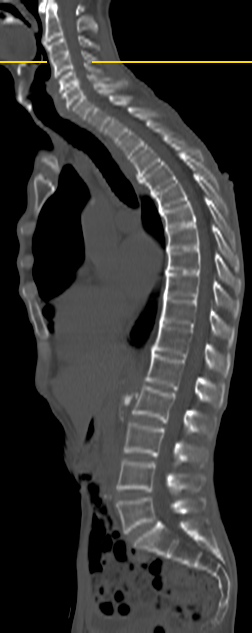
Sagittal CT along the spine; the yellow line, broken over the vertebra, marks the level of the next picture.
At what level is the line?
The line crosses the C4 vertebral body.
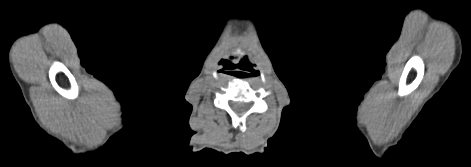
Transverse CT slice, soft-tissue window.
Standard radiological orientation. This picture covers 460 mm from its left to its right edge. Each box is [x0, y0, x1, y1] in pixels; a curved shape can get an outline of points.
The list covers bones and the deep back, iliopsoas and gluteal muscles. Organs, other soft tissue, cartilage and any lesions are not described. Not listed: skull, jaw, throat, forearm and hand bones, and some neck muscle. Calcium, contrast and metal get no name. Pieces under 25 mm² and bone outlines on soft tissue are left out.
| Structure | Location |
|---|---|
| C4 vertebra | [214, 80, 267, 130] |
| left humerus | [399, 55, 424, 95] |
| right humerus | [48, 61, 77, 98] |